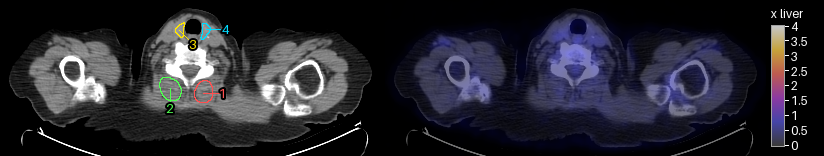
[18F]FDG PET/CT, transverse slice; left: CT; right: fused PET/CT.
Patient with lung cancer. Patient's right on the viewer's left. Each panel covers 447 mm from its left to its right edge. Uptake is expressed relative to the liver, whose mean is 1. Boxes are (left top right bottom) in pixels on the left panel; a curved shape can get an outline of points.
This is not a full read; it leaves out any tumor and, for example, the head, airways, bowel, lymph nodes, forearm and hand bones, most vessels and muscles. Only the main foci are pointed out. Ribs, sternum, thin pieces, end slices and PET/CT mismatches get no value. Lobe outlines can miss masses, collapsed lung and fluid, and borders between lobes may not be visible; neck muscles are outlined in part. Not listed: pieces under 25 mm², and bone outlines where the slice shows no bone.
Level of the lower cervical spine.
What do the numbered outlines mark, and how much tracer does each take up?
1: left deep back muscles (part), mean uptake 0.3 times the liver's
2: right deep back muscles (part), mean uptake 0.3 times the liver's
3: right thyroid lobe
4: left thyroid lobe
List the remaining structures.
Left clavicle: (262 85 284 102)
Right clavicle: (98 87 103 97)
Left humerus: (285 60 322 100); mean uptake 0.2 times the liver's
Right humerus: (60 55 87 89); mean uptake 0.3 times the liver's
Left scapula: (284 89 309 114)
Right scapula: (76 78 98 99)
Cervical vertebrae (parts of two levels): (181 45 201 51) and (163 50 218 85); mean uptake 0.6 times the liver's